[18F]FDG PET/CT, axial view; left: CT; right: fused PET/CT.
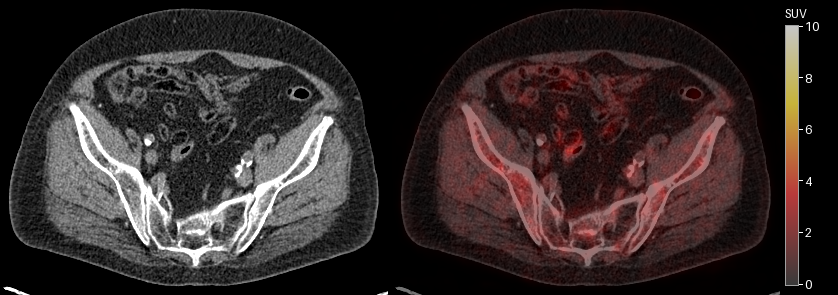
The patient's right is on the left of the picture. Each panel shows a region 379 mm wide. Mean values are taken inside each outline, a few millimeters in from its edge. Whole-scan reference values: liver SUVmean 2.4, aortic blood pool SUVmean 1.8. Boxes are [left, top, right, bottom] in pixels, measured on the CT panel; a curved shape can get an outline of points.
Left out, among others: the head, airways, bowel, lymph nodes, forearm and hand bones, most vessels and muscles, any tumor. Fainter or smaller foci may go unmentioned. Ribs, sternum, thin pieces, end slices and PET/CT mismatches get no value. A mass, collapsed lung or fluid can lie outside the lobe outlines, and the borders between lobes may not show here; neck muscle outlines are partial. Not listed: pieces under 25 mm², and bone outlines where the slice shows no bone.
The slice passes through the pelvis.
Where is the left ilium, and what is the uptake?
Outline 324,116 329,116 333,122 323,133 313,168 277,192 254,239 237,252 238,243 246,231 253,192 294,162; SUVmean about 1.8.
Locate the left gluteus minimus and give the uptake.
Outline 330,129 336,130 342,143 325,174 316,182 286,194 284,189 289,184 317,165 324,133; SUVmean about 1.1.
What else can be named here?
Left gluteus maximus: outline 326,215 331,216 331,225 314,239 278,252 263,262 247,262 253,250 280,230; SUVmean about 0.7
Right deep back muscles: [163, 252, 189, 263]
Left iliac artery: [241, 150, 252, 165]
Right ilium: outline 70,104 79,107 88,119 103,148 118,161 137,169 142,176 146,187 143,196 145,242 130,222 115,181 84,152; SUVmean about 1.9
Left deep back muscles: [206, 253, 223, 263]
Right iliac vein: [144, 149, 157, 163]
Right iliac artery: [144, 133, 154, 145]
Right iliopsoas: [83, 106, 139, 163]; SUVmean about 0.9
Sacrum: [146, 189, 251, 265]; SUVmean about 1.2
Right gluteus medius: [47, 126, 122, 214]; SUVmean about 1.1
Left iliac vein: [238, 167, 252, 185]
Right gluteus maximus: [46, 196, 143, 260]; SUVmean about 0.6
Left gluteus medius: outline 343,146 348,149 348,162 345,192 339,202 288,222 270,225 267,220 273,209 292,193 319,181 329,171 335,155; SUVmean about 1.0
Right gluteus minimus: outline 66,116 74,126 80,149 108,176 109,185 87,174 69,154 61,125; SUVmean about 1.0
Left iliopsoas: [253, 115, 320, 180]; SUVmean about 1.1